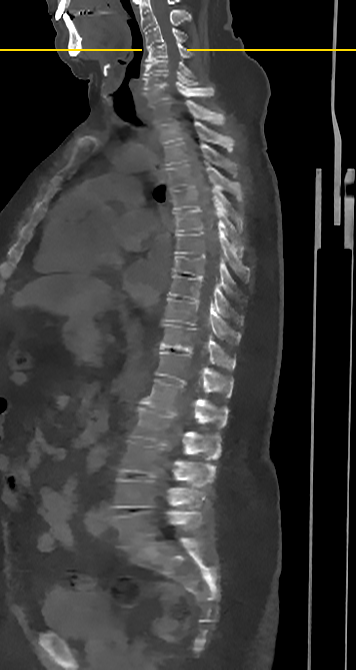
Sagittal CT along the spine; the yellow line, broken over the vertebra, marks the level of the next picture.
The slice is at C4.
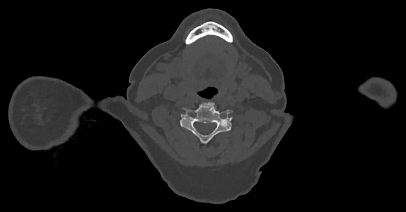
Axial CT, bone window.
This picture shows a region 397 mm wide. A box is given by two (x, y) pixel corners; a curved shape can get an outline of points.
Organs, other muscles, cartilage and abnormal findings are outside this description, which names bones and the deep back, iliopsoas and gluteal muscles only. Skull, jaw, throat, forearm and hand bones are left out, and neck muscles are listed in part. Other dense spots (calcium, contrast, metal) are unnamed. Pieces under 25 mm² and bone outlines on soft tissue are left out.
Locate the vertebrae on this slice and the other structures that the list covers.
C4 vertebra: (178, 104)-(233, 149)